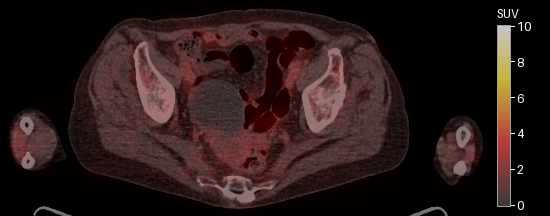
[18F]FDG PET/CT, axial view; fused image.
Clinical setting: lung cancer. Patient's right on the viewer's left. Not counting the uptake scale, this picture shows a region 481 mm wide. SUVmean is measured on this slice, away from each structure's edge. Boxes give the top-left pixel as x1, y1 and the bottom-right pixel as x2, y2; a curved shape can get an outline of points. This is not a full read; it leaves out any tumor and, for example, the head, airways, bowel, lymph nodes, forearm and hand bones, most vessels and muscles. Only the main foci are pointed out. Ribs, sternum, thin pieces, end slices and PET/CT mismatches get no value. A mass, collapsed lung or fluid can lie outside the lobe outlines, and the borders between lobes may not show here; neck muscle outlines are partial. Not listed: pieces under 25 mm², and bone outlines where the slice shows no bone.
Pelvis.
Structures:
- Left iliac artery: x1=290 y1=60 x2=302 y2=73
- Right iliac artery: x1=180 y1=59 x2=188 y2=71
- Left external iliac vein: x1=286 y1=72 x2=294 y2=88
- Right iliac vein: x1=184 y1=69 x2=193 y2=81
- Left gluteus maximus: outline 378,115 383,120 383,138 373,153 337,162 293,184 284,184 287,172 301,160 359,134; SUVmean 0.7
- Right gluteus maximus: outline 98,109 115,125 143,135 176,157 191,172 197,185 184,184 160,168 110,150 98,133 95,122; SUVmean 0.8
- Left gluteus medius: outline 371,60 379,65 382,74 379,114 363,130 337,138 335,131 355,118 369,90 371,72 367,65; SUVmean 0.7
- Right gluteus medius: x1=95 y1=51 x2=128 y2=122; SUVmean 0.8
- Left gluteus minimus: x1=334 y1=55 x2=365 y2=127; SUVmean 0.8
- Right gluteus minimus: x1=113 y1=46 x2=143 y2=114; SUVmean 0.8
- Left iliopsoas: outline 338,37 345,37 348,42 342,47 331,48 322,73 300,87 295,82 298,69 311,62 324,45; SUVmean 0.8
- Right iliopsoas: outline 137,34 142,34 158,51 176,63 180,71 176,84 170,84 153,64 146,43 137,39; SUVmean 0.8
- Left ilium: x1=303 y1=49 x2=345 y2=131; SUVmean 1.2
- Right ilium: x1=133 y1=43 x2=174 y2=122; SUVmean 1.2
- Sacrum: x1=198 y1=176 x2=274 y2=201; SUVmean 0.7